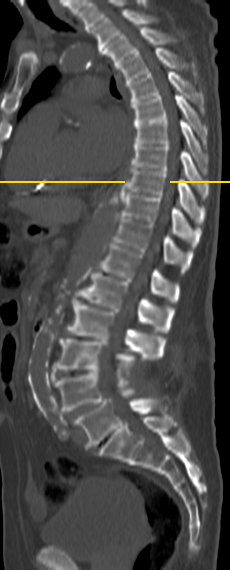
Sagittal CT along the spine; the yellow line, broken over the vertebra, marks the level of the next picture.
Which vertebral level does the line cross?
The line runs through the body of T9.
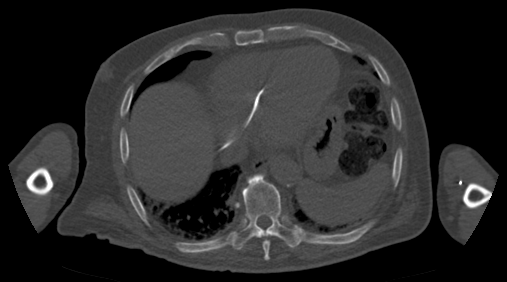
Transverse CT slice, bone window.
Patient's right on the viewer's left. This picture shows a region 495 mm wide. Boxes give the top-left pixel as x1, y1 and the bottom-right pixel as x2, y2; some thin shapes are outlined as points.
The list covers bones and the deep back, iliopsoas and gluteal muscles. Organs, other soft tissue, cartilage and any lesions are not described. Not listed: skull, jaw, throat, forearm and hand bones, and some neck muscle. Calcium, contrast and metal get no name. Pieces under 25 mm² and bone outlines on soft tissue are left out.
| Structure | Location |
|---|---|
| part of T8 | x1=262 y1=240 x2=269 y2=259 |
| T9 vertebra | x1=233 y1=177 x2=298 y2=248 |
| sternum | x1=233 y1=29 x2=265 y2=45 |
| left humerus | x1=462 y1=182 x2=491 y2=208 |
| right humerus | x1=26 y1=166 x2=53 y2=195 |
| left deep back muscles | x1=271 y1=240 x2=315 y2=259 |
| right deep back muscles | x1=222 y1=241 x2=261 y2=259 |
| right ribs | x1=143 y1=49 x2=177 y2=73 and x1=120 y1=86 x2=132 y2=117 and x1=120 y1=129 x2=129 y2=163 and x1=128 y1=186 x2=150 y2=227 and outline 243,217 246,224 237,231 229,244 203,251 183,251 177,247 176,243 200,243 224,237 238,227 |
| left ribs | x1=322 y1=34 x2=352 y2=51 and x1=370 y1=57 x2=389 y2=85 and x1=391 y1=98 x2=401 y2=130 and x1=393 y1=149 x2=401 y2=188 and outline 284,214 293,225 317,235 347,234 370,225 350,242 311,243 301,241 282,222 |